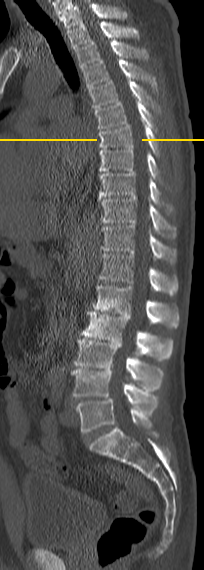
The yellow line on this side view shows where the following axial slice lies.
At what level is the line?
The line runs through the body of T7.
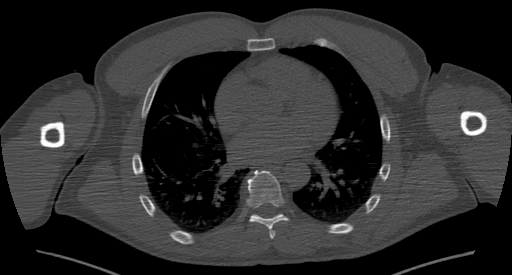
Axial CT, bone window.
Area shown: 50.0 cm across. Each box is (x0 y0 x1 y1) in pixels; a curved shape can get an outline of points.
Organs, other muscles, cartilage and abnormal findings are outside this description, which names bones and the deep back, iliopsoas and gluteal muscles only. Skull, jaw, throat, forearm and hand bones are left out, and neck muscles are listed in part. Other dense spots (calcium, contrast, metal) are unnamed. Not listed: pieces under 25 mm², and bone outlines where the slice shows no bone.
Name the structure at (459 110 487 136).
Left humerus.
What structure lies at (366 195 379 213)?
Left 6th rib.
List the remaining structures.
Right 5th rib: (132 155 142 176)
Left 7th rib: (328 223 351 233)
Left 5th rib: (380 164 390 180)
Right 7th rib: (171 231 193 243)
T7 vertebra: (248 171 282 207) and (249 214 288 228)
Left 4th rib: (380 117 390 142)
Right 4th rib: (141 66 168 117)
Right humerus: (39 121 65 148)
Right deep back muscles: (220 224 267 250)
Part of T6: (269 231 274 237)
Right 6th rib: (140 195 154 216)
Sternum: (246 38 275 50)
Left 3rd rib: (326 41 345 56)
Left deep back muscles: (277 224 314 247)